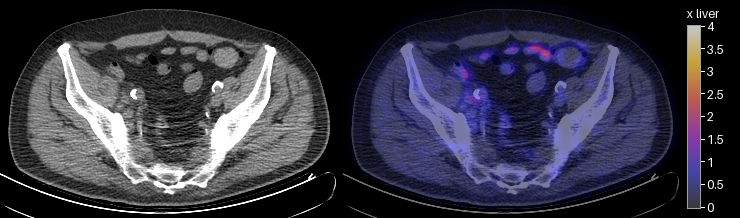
FDG PET/CT, transverse slice; left: CT; right: fused PET/CT.
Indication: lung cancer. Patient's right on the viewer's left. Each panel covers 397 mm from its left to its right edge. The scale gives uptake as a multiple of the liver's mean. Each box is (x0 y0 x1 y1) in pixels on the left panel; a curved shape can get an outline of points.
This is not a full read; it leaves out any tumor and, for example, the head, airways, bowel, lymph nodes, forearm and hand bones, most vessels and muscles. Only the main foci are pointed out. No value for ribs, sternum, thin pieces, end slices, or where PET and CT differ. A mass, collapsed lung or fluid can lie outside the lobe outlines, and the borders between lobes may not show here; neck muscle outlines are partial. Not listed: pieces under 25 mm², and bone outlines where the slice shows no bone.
Pelvic level.
On this slice:
- Left iliac artery: (212 82 221 92)
- Right iliac artery: (131 90 142 98)
- Left iliac vein: (210 92 220 107)
- Right iliac vein: (121 95 129 103)
- Left gluteus maximus: outline 304,129 309,134 308,142 296,158 264,172 241,178 220,189 211,189 210,184 217,177 249,156 267,150; about 0.3 x liver
- Right gluteus maximus: (32 136 128 188); about 0.4 x liver
- Left gluteus medius: outline 290,69 298,73 308,92 310,114 305,128 269,144 246,149 290,105 293,98 288,77; about 0.3 x liver
- Right gluteus medius: outline 42,69 48,71 46,98 49,107 63,122 92,142 96,146 94,149 33,133 29,105 34,81; about 0.4 x liver
- Left gluteus minimus: outline 277,60 287,67 286,99 266,125 255,129 255,124 274,92 272,67; about 0.3 x liver
- Right gluteus minimus: outline 55,60 60,66 63,95 85,119 90,128 88,132 69,121 52,102 50,67; about 0.4 x liver
- Left iliopsoas muscle: (220 51 265 107); about 0.3 x liver
- Right iliopsoas muscle: (73 57 117 106); about 0.4 x liver
- Left iliac bone: outline 266,46 274,49 267,102 242,137 225,153 219,164 215,165 212,158 215,126 221,117 241,104 255,88 264,65; about 0.5 x liver
- Right iliac bone: outline 62,44 68,45 68,56 82,91 117,115 116,121 122,134 125,155 120,163 96,135 90,123 67,99 67,80 58,52; about 0.5 x liver
- Sacrum: outline 118,117 125,129 129,156 135,164 145,169 157,164 164,168 180,169 185,172 180,180 186,182 202,166 212,162 213,174 205,186 188,183 173,188 172,193 165,192 164,187 153,182 155,176 150,172 146,173 148,179 132,182 123,171 126,155; about 0.4 x liver